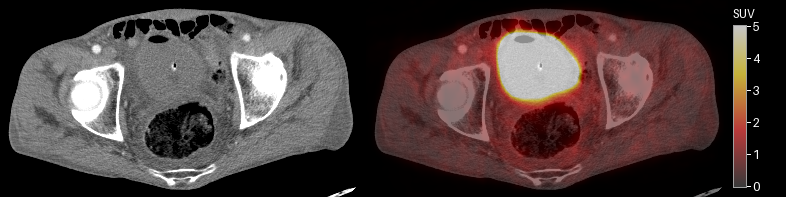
PET/CT with FDG, axial view; left: CT; right: fused PET/CT.
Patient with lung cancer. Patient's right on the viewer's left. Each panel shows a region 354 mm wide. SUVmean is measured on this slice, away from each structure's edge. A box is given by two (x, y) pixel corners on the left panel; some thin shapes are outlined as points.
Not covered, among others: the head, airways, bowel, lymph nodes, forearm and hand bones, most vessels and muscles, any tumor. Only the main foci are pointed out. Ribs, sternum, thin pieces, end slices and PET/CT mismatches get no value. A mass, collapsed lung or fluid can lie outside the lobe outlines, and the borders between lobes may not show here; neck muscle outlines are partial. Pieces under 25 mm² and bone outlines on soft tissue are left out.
Pelvis.
Outlined structures:
- Left external iliac or femoral artery: (242, 33)-(251, 41)
- Right external iliac or femoral artery: (91, 44)-(100, 52)
- Left external iliac or femoral vein: (230, 39)-(241, 49)
- Right external iliac or femoral vein: (101, 47)-(115, 58)
- Left gluteus maximus: outline (325, 112) (331, 112) (331, 123) (320, 140) (299, 144) (246, 168) (228, 168) (227, 159) (235, 153) (249, 149) (285, 125); SUVmean 0.6
- Right gluteus maximus: (25, 138)-(150, 178); SUVmean 0.5
- Left gluteus medius: (290, 45)-(338, 120); SUVmean 0.5
- Right gluteus medius: (13, 85)-(57, 138); SUVmean 0.4
- Left gluteus minimus: outline (302, 48) (307, 48) (312, 56) (311, 78) (294, 103) (276, 114) (295, 74); SUVmean 0.6
- Right gluteus minimus: outline (45, 84) (58, 106) (77, 124) (75, 126) (56, 120) (42, 108); SUVmean 0.4
- Left iliopsoas: (245, 27)-(295, 54); SUVmean 0.6
- Right iliopsoas: (51, 44)-(101, 66); SUVmean 0.7
- Left ilium and acetabulum: (230, 52)-(286, 129); SUVmean 0.7
- Right ilium and acetabulum: (71, 62)-(124, 141); SUVmean 0.5
- Sacrum: (151, 164)-(215, 183)
- Right femur: (68, 83)-(97, 108)
There is increased uptake at (131, 32)-(213, 99) (peak above SUV 5, the top of the scale).